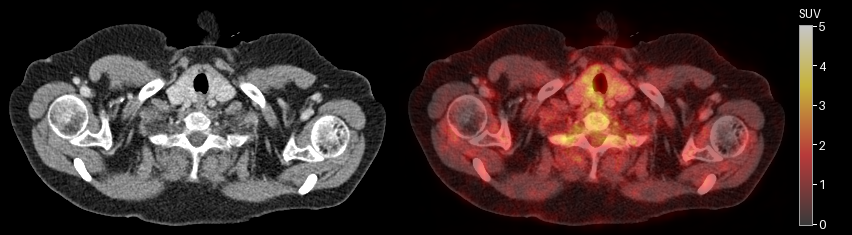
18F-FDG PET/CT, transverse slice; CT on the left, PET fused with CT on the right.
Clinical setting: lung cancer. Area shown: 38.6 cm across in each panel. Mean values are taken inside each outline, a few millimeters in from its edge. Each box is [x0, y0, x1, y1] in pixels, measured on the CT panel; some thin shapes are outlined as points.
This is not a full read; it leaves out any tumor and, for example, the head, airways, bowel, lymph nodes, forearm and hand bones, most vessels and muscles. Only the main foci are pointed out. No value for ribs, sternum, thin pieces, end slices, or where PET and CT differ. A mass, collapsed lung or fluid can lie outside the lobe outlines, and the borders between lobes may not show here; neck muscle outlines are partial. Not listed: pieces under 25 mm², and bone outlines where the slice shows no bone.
The slice passes through the thoracic inlet.
Left thyroid lobe: [208, 75, 223, 98]. Right thyroid lobe [177, 74, 194, 100]: SUVmean 2.5. Left deep back muscles, [201, 151, 228, 178], SUVmean 1.4. Right deep back muscles [161, 149, 188, 174]: SUVmean 1.7. The left clavicle is at [241, 83, 265, 108]. The right clavicle is at [138, 79, 163, 101]. Left humerus [311, 115, 349, 158]: SUVmean 0.6. Right humerus, [48, 95, 87, 141], SUVmean 0.7. Left scapula [284, 138, 324, 161] and [299, 174, 317, 193]: SUVmean 1.4. Right scapula [69, 119, 111, 148] and [73, 158, 90, 180]: SUVmean 1.4. Vertebrae (parts of two levels) [184, 112, 209, 130] and outline 177,134 185,135 186,141 194,148 202,146 209,135 219,135 228,142 229,148 223,150 212,145 200,153 194,178 192,152 182,145 163,145 167,137: SUVmean 2.9. Right rib: [150, 134, 167, 144]. The left rib is at [228, 135, 246, 145].